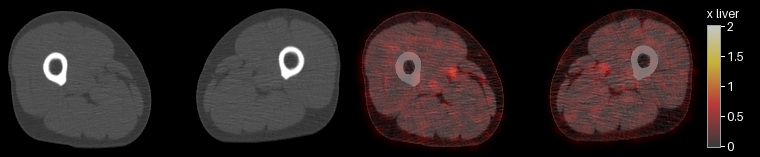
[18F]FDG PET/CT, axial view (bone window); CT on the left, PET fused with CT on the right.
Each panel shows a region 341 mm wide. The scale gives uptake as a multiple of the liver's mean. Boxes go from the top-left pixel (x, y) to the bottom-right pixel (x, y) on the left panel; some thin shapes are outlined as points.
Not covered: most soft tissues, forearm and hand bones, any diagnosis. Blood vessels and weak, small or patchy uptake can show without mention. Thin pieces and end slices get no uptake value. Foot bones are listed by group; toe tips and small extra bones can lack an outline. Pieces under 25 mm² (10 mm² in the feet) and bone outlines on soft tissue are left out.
The slice passes through the thighs.
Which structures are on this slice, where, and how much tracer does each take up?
The left femur is at (278, 45) to (304, 80), about 0.1 x liver. The right femur is at (42, 51) to (67, 86), about 0.1 x liver.